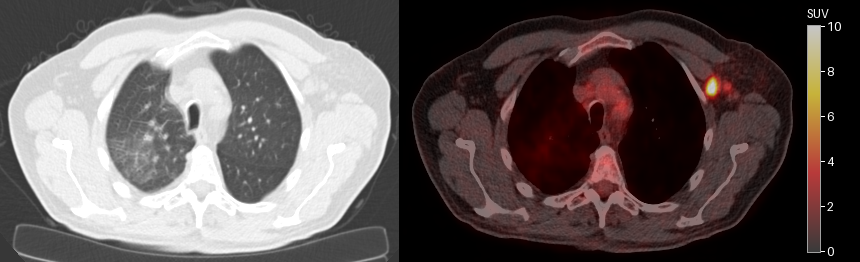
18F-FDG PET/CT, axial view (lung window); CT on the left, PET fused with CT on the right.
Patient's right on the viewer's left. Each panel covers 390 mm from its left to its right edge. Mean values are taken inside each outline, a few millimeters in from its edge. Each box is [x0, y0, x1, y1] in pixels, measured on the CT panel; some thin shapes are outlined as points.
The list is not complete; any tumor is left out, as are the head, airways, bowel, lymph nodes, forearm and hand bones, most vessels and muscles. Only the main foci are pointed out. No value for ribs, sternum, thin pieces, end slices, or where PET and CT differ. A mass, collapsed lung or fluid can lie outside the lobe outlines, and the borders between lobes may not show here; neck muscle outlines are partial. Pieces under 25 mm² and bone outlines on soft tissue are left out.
Chest.
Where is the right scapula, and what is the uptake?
Outline 55,139 71,143 70,169 87,198 108,211 121,207 126,216 124,220 116,214 80,216 73,211 82,199 67,170 66,152 54,145; SUVmean about 0.8.
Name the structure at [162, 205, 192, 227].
Right deep back muscles, SUVmean about 0.7.
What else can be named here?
Left ribs: [279, 63, 301, 102] and [301, 129, 309, 148] and [287, 171, 300, 190] and outline 219,181 222,189 240,203 253,205 263,202 273,205 270,209 258,212 237,209 217,189
Left scapula: outline 339,143 344,148 332,156 330,174 300,209 299,221 275,224 278,217 290,217 324,178 330,167 327,149 330,145
Left upper lobe: [210, 43, 301, 167]; SUVmean about 0.4
Vertebrae (parts of two levels): [188, 148, 218, 183] and [165, 190, 194, 209] and [205, 191, 234, 213] and [188, 199, 205, 226]; SUVmean about 2.4
Left deep back muscles: [205, 206, 232, 229]; SUVmean about 0.9
Left lower lobe: [218, 153, 289, 202]; SUVmean about 0.3
Right upper lobe: [105, 62, 195, 192]; SUVmean about 0.9
Sternum: [174, 31, 227, 57]
Right ribs: [97, 91, 112, 119] and [99, 149, 107, 169] and outline 184,180 185,183 181,190 158,207 142,202 147,197 177,188 and [114, 183, 129, 196]
Focal uptake in the chest, left of the midline, next to a left rib, at [301, 75, 317, 98]: peak over SUV 10, where the scale ends. Focal uptake in the chest, left of the midline, at [212, 100, 223, 111]: peak SUV 3.8 in this picture.